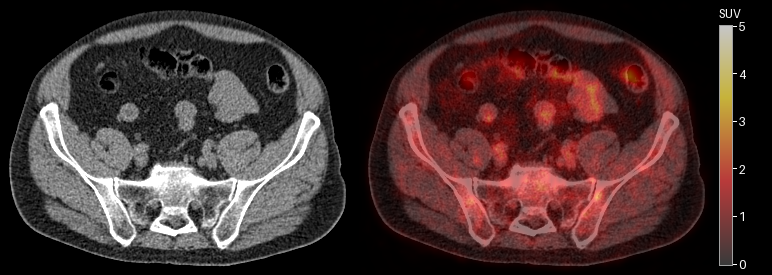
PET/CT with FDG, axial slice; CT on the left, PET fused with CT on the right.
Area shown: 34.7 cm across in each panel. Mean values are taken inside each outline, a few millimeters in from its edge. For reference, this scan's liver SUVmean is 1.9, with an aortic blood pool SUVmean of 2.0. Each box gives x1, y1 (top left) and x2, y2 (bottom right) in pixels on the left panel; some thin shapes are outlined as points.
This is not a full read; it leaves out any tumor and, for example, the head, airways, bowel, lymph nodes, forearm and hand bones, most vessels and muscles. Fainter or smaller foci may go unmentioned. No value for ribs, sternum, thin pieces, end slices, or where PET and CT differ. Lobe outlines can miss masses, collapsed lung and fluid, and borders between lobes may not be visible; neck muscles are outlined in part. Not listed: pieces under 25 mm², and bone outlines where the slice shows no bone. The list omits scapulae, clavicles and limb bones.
Pelvic level.
Left iliac artery at x1=205 y1=139 x2=215 y2=147. The right iliac artery is at x1=134 y1=142 x2=147 y2=152. Left iliac vein at x1=202 y1=153 x2=218 y2=167. The right iliac vein is at x1=134 y1=151 x2=145 y2=166. Left deep back muscles, x1=182 y1=237 x2=210 y2=249, SUVmean 0.7. Right deep back muscles x1=140 y1=229 x2=168 y2=249: SUVmean 0.6. The left gluteus maximus is at x1=240 y1=208 x2=306 y2=244, SUVmean 0.7. Right gluteus maximus, outline 45,200 56,204 57,208 64,208 65,212 81,216 82,220 89,220 90,225 98,225 106,233 106,240 90,240 77,228 49,219 45,215, SUVmean 0.6. The left gluteus medius is at outline 319,137 326,146 326,169 322,170 318,190 307,194 306,199 282,207 281,211 273,211 268,219 253,219 252,224 248,224 248,208 261,199 261,191 269,183 277,183 282,175 289,175 294,166 302,166, SUVmean 0.8. Right gluteus medius x1=28 y1=141 x2=102 y2=219: SUVmean 0.7. Right gluteus minimus: x1=40 y1=133 x2=44 y2=140. Left iliopsoas x1=215 y1=116 x2=302 y2=174: SUVmean 0.8. Right iliopsoas x1=61 y1=121 x2=131 y2=174: SUVmean 0.9. Left hip bone, outline 305,111 312,111 319,124 308,138 301,157 259,188 245,208 238,234 225,247 217,246 212,230 236,195 237,182 261,178 289,154 299,135, SUVmean 1.3. Right hip bone, outline 49,102 58,107 62,137 73,157 91,175 111,178 111,191 135,228 135,237 125,246 109,232 108,218 94,188 52,147 40,115, SUVmean 1.4. Sacrum x1=114 y1=167 x2=235 y2=235: SUVmean 1.4.